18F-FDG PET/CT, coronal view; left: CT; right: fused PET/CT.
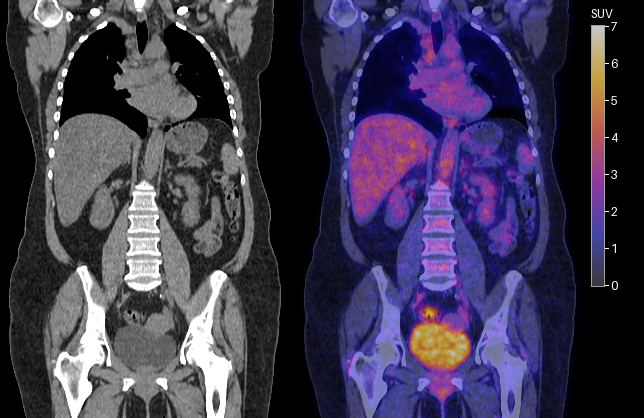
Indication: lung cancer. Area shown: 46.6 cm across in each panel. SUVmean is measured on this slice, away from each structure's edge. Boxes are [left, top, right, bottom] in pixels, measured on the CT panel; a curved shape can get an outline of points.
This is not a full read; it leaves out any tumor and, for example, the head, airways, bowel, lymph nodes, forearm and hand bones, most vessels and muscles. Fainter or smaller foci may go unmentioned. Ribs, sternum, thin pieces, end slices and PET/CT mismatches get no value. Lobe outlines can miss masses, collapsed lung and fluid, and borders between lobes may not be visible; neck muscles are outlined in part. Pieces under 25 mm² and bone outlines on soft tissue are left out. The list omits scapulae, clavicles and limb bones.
The plane lies in the middle of the trunk.
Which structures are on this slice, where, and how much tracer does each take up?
[{"structure": "left adrenal gland", "location": "[164, 159, 171, 171]"}, {"structure": "right adrenal gland", "location": "[121, 150, 129, 164]"}, {"structure": "left kidney", "location": "[173, 174, 200, 226]"}, {"structure": "right kidney", "location": "[89, 184, 113, 228]"}, {"structure": "liver", "location": "[53, 112, 136, 226]", "uptake": "SUVmean 3.1"}, {"structure": "left lower lobe", "location": "outline 196,109 197,111 211,111 212,109 228,111 231,126 220,117 213,117 212,115 198,115 197,117 189,117 187,119 and [165, 126, 169, 130] and [173, 122, 178, 125]"}, {"structure": "right lower lobe", "location": "[60, 94, 146, 136]", "uptake": "SUVmean 0.8"}, {"structure": "right middle lobe", "location": "[64, 84, 121, 100]", "uptake": "SUVmean 0.8"}, {"structure": "left upper lobe", "location": "[163, 26, 227, 111]", "uptake": "SUVmean 0.7"}, {"structure": "right upper lobe", "location": "[65, 24, 125, 87]", "uptake": "SUVmean 0.7"}, {"structure": "pancreas", "location": "[185, 157, 203, 166]", "uptake": "SUVmean 1.3"}, {"structure": "spleen", "location": "[221, 142, 237, 173]", "uptake": "SUVmean 2.0"}, {"structure": "stomach", "location": "[166, 122, 207, 153]", "uptake": "SUVmean 1.4"}, {"structure": "myocardium", "location": "[171, 94, 195, 117]", "uptake": "SUVmean 1.8"}, {"structure": "left atrium", "location": "[133, 81, 176, 115]", "uptake": "SUVmean 2.6"}, {"structure": "left ventricle", "location": "[173, 99, 183, 110]"}, {"structure": "aorta", "location": "[144, 127, 162, 177] and [147, 43, 165, 57]", "uptake": "SUVmean 2.7"}, {"structure": "left iliac or femoral vein", "location": "[164, 289, 173, 306]"}, {"structure": "portal and splenic vein", "location": "[177, 161, 184, 164]"}, {"structure": "pulmonary artery", "location": "[120, 69, 151, 87] and [154, 60, 167, 72]", "uptake": "SUVmean 2.4"}, {"structure": "left gluteus medius", "location": "[220, 279, 242, 350]", "uptake": "SUVmean 0.8"}, {"structure": "right gluteus medius", "location": "[50, 272, 80, 357]", "uptake": "SUVmean 0.8"}, {"structure": "left gluteus minimus", "location": "[212, 306, 225, 350]", "uptake": "SUVmean 1.1"}, {"structure": "right gluteus minimus", "location": "outline 84,306 86,309 84,331 77,344 70,350 64,351 79,325", "uptake": "SUVmean 1.0"}, {"structure": "left iliopsoas", "location": "outline 161,212 184,253 187,266 188,295 192,296 198,285 207,285 209,289 204,305 192,320 187,318 184,309 175,299 165,275 163,253 160,245 161,229 159,217", "uptake": "SUVmean 1.1"}, {"structure": "right iliopsoas", "location": "[92, 202, 127, 305]", "uptake": "SUVmean 1.3"}, {"structure": "left hip bone", "location": "outline 214,270 220,270 225,276 211,307 209,335 212,342 209,344 201,344 199,342 191,346 189,350 188,348 185,350 183,352 184,363 181,363 180,351 183,341 187,335 190,322 201,312 210,297 210,292 212,291 210,290 210,276 and [157, 377, 166, 389]", "uptake": "SUVmean 1.4"}, {"structure": "right hip bone", "location": "outline 78,266 86,266 87,273 91,279 91,297 103,309 103,335 109,351 110,365 107,365 105,356 103,357 102,352 96,346 84,346 81,342 88,320 88,302 83,288 83,281 77,271 and [122, 377, 132, 391]", "uptake": "SUVmean 1.3"}, {"structure": "sacrum", "location": "[128, 279, 159, 290]", "uptake": "SUVmean 1.6"}, {"structure": "vertebrae (parts of six levels)", "location": "[133, 0, 144, 6] and [135, 180, 152, 188] and [128, 191, 157, 209] and [128, 216, 158, 231] and [127, 238, 160, 254] and [125, 259, 160, 278]", "uptake": "SUVmean 2.4"}, {"structure": "right ribs", "location": "[97, 22, 106, 29] and [79, 36, 87, 42] and [68, 52, 73, 59] and [62, 69, 66, 76] and [58, 82, 62, 89] and [57, 97, 61, 104] and [54, 111, 59, 119] and [54, 129, 57, 138] and [48, 148, 53, 156] and [48, 171, 50, 177]"}, {"structure": "left ribs", "location": "[175, 22, 185, 29] and [196, 36, 203, 42] and [210, 52, 215, 59] and [218, 69, 222, 76] and [224, 82, 227, 89] and [227, 96, 232, 102] and [230, 109, 235, 117] and [233, 126, 237, 136] and [238, 148, 240, 155] and [240, 174, 244, 183]"}]
Further areas of uptake in the abdomen or pelvis: [115, 322, 173, 366] and [128, 307, 140, 316]; highest among them: peak SUV 6.9 in this picture.